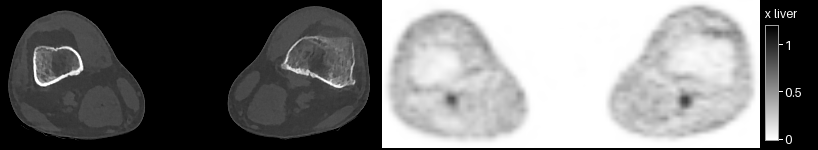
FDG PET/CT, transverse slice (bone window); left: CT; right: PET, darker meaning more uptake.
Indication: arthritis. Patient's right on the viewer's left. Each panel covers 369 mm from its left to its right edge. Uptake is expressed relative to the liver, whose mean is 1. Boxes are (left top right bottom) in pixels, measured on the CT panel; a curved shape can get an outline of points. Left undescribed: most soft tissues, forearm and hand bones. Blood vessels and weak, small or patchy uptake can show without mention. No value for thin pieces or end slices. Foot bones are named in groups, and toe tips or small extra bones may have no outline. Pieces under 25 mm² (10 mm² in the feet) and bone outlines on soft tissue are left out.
Thigh level.
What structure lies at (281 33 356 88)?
Left femur, mean uptake 0.1 times the liver's.
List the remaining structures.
Right femur: (32 44 84 86); mean uptake 0.1 times the liver's